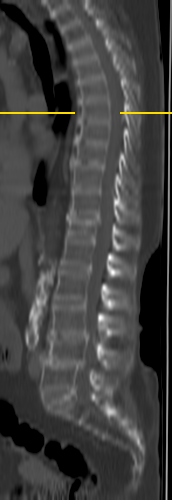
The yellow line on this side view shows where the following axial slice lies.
The line runs through the body of T7.
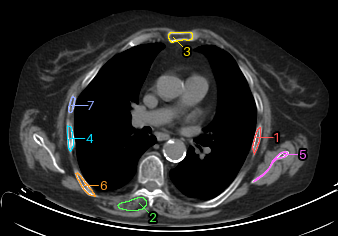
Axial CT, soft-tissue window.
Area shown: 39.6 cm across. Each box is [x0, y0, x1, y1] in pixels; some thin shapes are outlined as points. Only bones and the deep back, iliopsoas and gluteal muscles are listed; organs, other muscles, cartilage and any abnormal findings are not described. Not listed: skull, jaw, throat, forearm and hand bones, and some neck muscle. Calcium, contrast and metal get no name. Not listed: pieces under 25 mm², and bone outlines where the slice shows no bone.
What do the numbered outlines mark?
1: left 6th rib
2: right deep back muscles
3: sternum
4: right 6th rib
5: left scapula
6: right 7th rib
7: right 5th rib
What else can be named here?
Part of T6: [149, 199, 152, 204]
T7 vertebra: [139, 156, 162, 185] and [130, 189, 170, 201]
Left 4th rib: [241, 68, 252, 84]
Left 5th rib: [255, 96, 261, 112]
Left 7th rib: outline 236,179 239,180 237,185 221,202 211,207 196,206 218,197
Right 4th rib: [82, 68, 98, 85]
Right scapula: [34, 134, 62, 171]
Left deep back muscles: [155, 199, 181, 213]